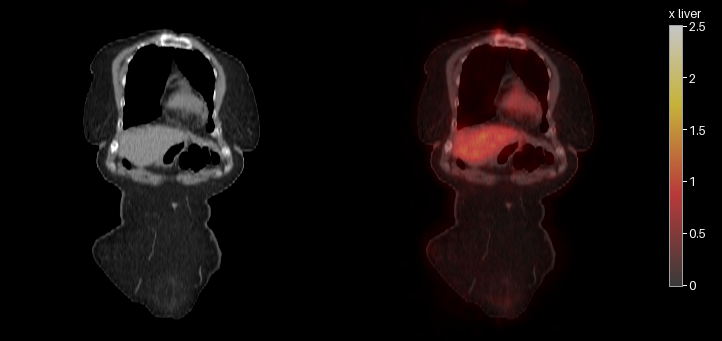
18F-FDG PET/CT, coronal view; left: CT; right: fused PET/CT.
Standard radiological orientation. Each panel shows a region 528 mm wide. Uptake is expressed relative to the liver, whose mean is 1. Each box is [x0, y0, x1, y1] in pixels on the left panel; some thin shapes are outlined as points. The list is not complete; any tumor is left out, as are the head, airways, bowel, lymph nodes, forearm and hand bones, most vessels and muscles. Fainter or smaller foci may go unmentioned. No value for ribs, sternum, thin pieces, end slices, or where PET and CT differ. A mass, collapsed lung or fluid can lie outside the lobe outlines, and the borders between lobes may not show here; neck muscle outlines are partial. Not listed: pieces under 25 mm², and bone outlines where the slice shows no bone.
The plane lies in the front part of the trunk.
Structures:
- Liver: [118, 125, 187, 165]; mean uptake on this slice 0.9 times the whole liver's mean
- Right middle lobe: [123, 75, 163, 127]; mean uptake 0.2 times the liver's
- Left upper lobe: outline 175,50 190,50 191,53 198,50 207,59 212,69 214,78 212,112 210,116 213,122 212,130 208,130 208,119 210,118 208,100 205,99 202,91 195,87 191,78 184,71 181,71 175,58; mean uptake 0.2 times the liver's
- Right upper lobe: [128, 47, 173, 80]; mean uptake 0.2 times the liver's
- Stomach: [154, 138, 187, 168]; mean uptake 0.4 times the liver's
- Myocardium: [197, 103, 204, 115]
- Right ventricle: [168, 81, 198, 115]; mean uptake 0.6 times the liver's
- Sternum: [161, 34, 190, 49]
- Right ribs: [138, 41, 142, 49] and [128, 53, 131, 62] and [122, 78, 125, 83] and [121, 100, 124, 105] and [118, 119, 122, 127] and [111, 141, 116, 149]
- Left ribs: [205, 56, 209, 58] and [213, 91, 215, 99] and [213, 109, 215, 118] and [217, 128, 220, 134] and [224, 147, 229, 152]